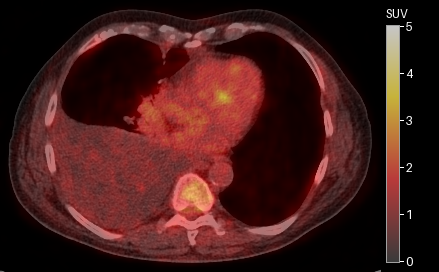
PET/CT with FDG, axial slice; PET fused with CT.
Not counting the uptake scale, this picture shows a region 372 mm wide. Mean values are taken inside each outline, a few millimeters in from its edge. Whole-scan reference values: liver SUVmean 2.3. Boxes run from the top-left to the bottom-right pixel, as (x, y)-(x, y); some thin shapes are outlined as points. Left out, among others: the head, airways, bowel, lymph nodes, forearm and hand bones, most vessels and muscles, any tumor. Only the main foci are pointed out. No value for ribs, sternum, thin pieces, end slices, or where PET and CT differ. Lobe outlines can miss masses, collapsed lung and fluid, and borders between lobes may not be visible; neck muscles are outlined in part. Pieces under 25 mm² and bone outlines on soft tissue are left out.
Chest.
Outlined structures:
Lower lobe of the left lung: (219, 83)-(324, 224); mean SUV 0.4, well below the liver
Lower lobe of the right lung: (62, 44)-(164, 128); mean SUV 0.4, well below the liver
Middle lobe of the right lung: (105, 36)-(172, 75); mean SUV 0.4, well below the liver
Upper lobe of the left lung: outline (256, 33) (273, 34) (284, 40) (303, 57) (316, 80) (290, 90) (259, 122) (267, 93) (264, 70) (250, 56) (222, 49) (224, 43); mean SUV 0.3, well below the liver
Upper lobe of the right lung: (162, 50)-(187, 73)
Heart muscle: outline (236, 57) (252, 59) (263, 73) (264, 83) (263, 99) (255, 118) (239, 132) (234, 128) (250, 107) (254, 93) (254, 76) (249, 67) (237, 66) (230, 73) (223, 92) (204, 101) (219, 74); mean SUV 1.7, below the liver
Left atrium: (173, 116)-(233, 159); mean SUV 1.7, below the liver
Right atrium: (156, 82)-(196, 122); mean SUV 1.7, below the liver
Left ventricle: (202, 67)-(253, 127); mean SUV 1.9, below the liver
Right ventricle: (182, 56)-(230, 101); mean SUV 1.6, below the liver
Aorta: (208, 160)-(233, 187); mean SUV 1.5, below the liver
Left paraspinal muscles: (197, 230)-(244, 249); mean SUV 1.1
Right paraspinal muscles: (136, 228)-(186, 249); mean SUV 0.9
Sternum: (185, 34)-(201, 47)
Vertebrae (parts of two levels): (173, 174)-(212, 212) and (157, 214)-(224, 233) and (188, 230)-(196, 243); mean SUV 2.3
Right ribs: (79, 30)-(115, 53) and (45, 94)-(56, 126) and (47, 145)-(55, 173) and outline (68, 207) (73, 208) (80, 216) (96, 227) (108, 233) (121, 234) (121, 236) (103, 238) (97, 235) (80, 223)
Left ribs: (294, 45)-(324, 90) and (324, 111)-(332, 136) and (314, 157)-(327, 184) and (245, 217)-(295, 233)